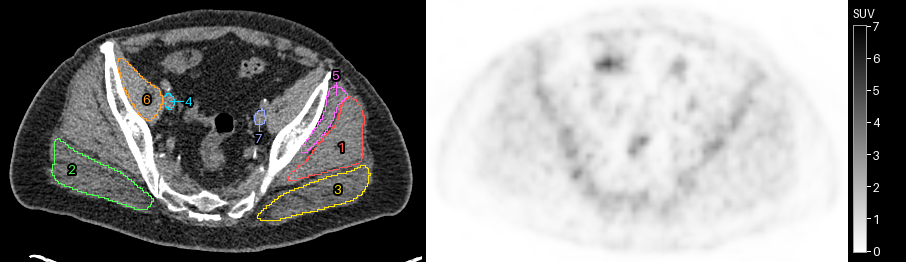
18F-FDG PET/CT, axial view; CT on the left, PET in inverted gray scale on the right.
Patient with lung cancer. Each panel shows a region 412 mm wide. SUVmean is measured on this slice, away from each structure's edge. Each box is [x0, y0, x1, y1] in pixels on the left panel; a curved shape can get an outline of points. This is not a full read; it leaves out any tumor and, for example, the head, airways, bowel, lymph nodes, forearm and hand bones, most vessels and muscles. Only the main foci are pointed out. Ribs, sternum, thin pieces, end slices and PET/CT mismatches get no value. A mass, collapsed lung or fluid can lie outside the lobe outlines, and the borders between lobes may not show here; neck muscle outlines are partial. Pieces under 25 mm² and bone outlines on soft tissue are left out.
Pelvis.
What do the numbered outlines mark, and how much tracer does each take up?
1: left gluteus medius, mean SUV 0.9
2: right gluteus maximus, mean SUV 0.6
3: left gluteus maximus, mean SUV 0.7
4: right external iliac vein
5: left gluteus minimus, mean SUV 0.8
6: right iliopsoas muscle, mean SUV 0.6
7: left external iliac vein
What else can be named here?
Left external iliac artery: [260, 99, 268, 107]
Right external iliac artery: [160, 79, 170, 90]
Right gluteus medius: outline 81,68 88,70 91,100 97,115 117,146 130,156 133,162 130,166 77,146 61,132 72,81; mean SUV 0.9
Right gluteus minimus: outline 97,59 102,64 103,90 122,130 122,141 115,137 95,97 91,67; mean SUV 0.9
Left iliopsoas muscle: [265, 68, 322, 129]; mean SUV 0.7
Left iliac bone: outline 329,71 327,92 316,124 293,157 271,176 265,191 261,192 275,138 297,117; mean SUV 1.8
Right iliac bone: outline 104,42 113,44 114,63 123,94 150,131 157,173 156,191 151,191 144,180 109,103 106,56 101,52; mean SUV 1.8
Sacrum: [157, 178, 225, 220] and [228, 193, 254, 217]; mean SUV 1.5